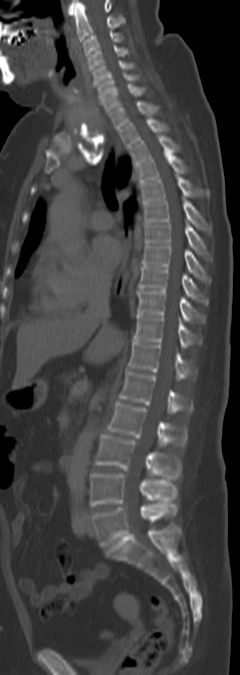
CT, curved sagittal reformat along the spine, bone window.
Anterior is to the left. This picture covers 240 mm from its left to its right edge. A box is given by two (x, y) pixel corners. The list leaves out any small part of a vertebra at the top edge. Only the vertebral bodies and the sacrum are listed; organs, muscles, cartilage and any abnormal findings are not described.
Vertebral bodies, top to bottom:
- C1: (67, 3)-(72, 14) (anterior arch)
- C2: (73, 3)-(92, 41) (body and dens)
- C3: (83, 38)-(98, 52)
- C4: (89, 54)-(101, 65)
- C5: (94, 68)-(107, 80)
- C6: (98, 80)-(114, 94)
- C7: (101, 93)-(119, 109)
- T1: (111, 110)-(127, 126)
- T2: (121, 126)-(138, 144)
- T3: (131, 145)-(147, 161)
- T4: (138, 162)-(158, 179)
- T5: (140, 183)-(164, 200)
- T6: (145, 201)-(169, 221)
- T7: (145, 225)-(170, 242)
- T8: (143, 246)-(170, 266)
- T9: (140, 270)-(167, 287)
- T10: (140, 291)-(165, 314)
- T11: (137, 318)-(162, 341)
- T12: (131, 344)-(159, 369)
- L1: (121, 372)-(155, 401)
- L2: (110, 405)-(144, 434)
- L3: (96, 435)-(134, 467)
- L4: (90, 474)-(123, 503)
- L5: (93, 509)-(128, 545)
- Sacrum and coccyx: (106, 522)-(201, 662)